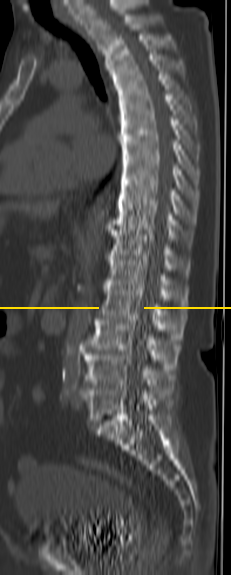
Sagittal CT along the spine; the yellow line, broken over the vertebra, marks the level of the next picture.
The line crosses the L2 vertebral body.
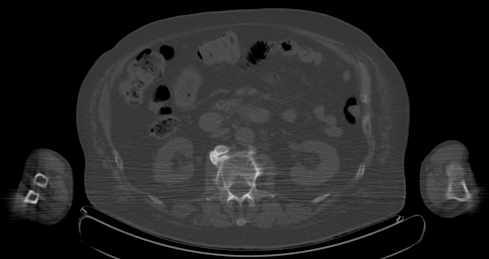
Axial CT, bone window.
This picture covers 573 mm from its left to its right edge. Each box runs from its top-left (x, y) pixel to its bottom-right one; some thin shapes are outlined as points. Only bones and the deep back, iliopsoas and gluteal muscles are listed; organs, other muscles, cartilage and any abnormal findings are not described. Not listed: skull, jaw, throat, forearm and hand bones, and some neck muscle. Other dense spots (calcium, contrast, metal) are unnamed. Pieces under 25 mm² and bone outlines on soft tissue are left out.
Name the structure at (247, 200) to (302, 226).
Left paraspinal muscles.
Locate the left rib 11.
At (356, 164) to (364, 178).
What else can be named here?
Left rib 12: (312, 194) to (328, 202)
L2: (207, 151) to (273, 205)
Part of L1: (238, 220) to (243, 223)
Left rib 10: (364, 122) to (370, 132)
Right rib 12: (149, 196) to (161, 204)
Left psoas muscle: (265, 169) to (275, 184)
Right paraspinal muscles: (178, 203) to (235, 226)
Right rib 11: (114, 152) to (122, 169)
Right psoas muscle: (205, 177) to (213, 192)